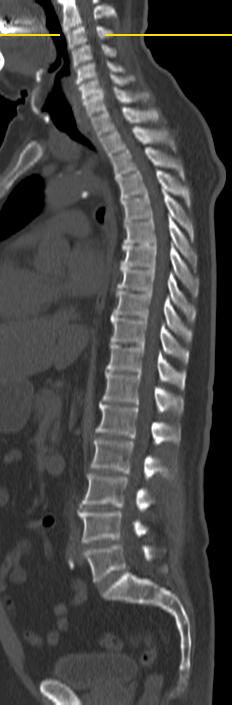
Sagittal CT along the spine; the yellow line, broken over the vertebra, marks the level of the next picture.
The line runs through the body of C3.
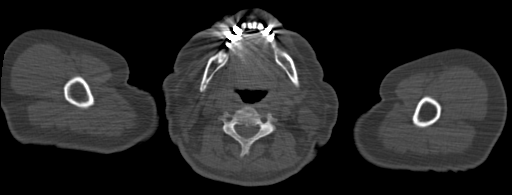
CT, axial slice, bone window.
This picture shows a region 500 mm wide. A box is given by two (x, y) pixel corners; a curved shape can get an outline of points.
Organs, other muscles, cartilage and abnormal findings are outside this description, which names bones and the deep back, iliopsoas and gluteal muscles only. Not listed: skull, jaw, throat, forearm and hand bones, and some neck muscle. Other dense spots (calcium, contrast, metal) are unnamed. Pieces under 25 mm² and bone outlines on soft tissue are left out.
C3 vertebra: (220, 106)-(276, 156). The left humerus is at (412, 96)-(440, 128). Right humerus: (63, 75)-(93, 109).